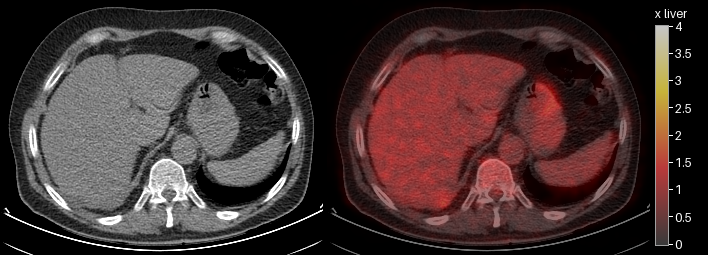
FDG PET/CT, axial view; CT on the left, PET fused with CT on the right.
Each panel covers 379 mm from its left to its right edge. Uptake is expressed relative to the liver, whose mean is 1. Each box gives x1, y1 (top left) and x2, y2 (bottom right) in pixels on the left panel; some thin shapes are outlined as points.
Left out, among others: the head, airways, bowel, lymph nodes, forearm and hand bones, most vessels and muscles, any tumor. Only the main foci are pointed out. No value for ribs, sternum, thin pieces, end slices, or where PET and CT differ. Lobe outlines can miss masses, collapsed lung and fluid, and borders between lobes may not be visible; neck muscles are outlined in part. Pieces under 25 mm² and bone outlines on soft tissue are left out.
Lower chest and upper abdomen.
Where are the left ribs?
At x1=268 y1=59 x2=285 y2=78 and x1=292 y1=120 x2=298 y2=143 and x1=264 y1=177 x2=284 y2=201 and x1=187 y1=186 x2=204 y2=207 and x1=217 y1=212 x2=237 y2=219.
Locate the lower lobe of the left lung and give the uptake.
Outline 287,154 286,163 277,181 246,202 232,205 220,203 203,191 197,179 197,173 201,169 202,175 216,185 243,188 257,186 279,170; about 0.3 x liver.
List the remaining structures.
Left paraspinal muscles: x1=173 y1=207 x2=216 y2=228; about 0.3 x liver
Stomach with its contents: x1=187 y1=82 x2=238 y2=155; about 0.9 x liver
Vertebrae (parts of two levels): x1=149 y1=159 x2=187 y2=206 and x1=166 y1=208 x2=171 y2=226; about 1.0 x liver
IVC: x1=138 y1=131 x2=158 y2=145; about 0.9 x liver
Liver: x1=41 y1=54 x2=199 y2=207; mean uptake on this slice 1.0 times the whole liver's mean
Right paraspinal muscles: x1=122 y1=208 x2=165 y2=230; about 0.4 x liver
Right ribs: x1=45 y1=66 x2=63 y2=89 and x1=29 y1=128 x2=36 y2=156 and x1=47 y1=186 x2=69 y2=210 and x1=135 y1=188 x2=149 y2=209 and x1=99 y1=216 x2=121 y2=224
Spleen: x1=207 y1=132 x2=283 y2=184; about 0.8 x liver
Aorta: x1=171 y1=136 x2=196 y2=163; about 0.8 x liver